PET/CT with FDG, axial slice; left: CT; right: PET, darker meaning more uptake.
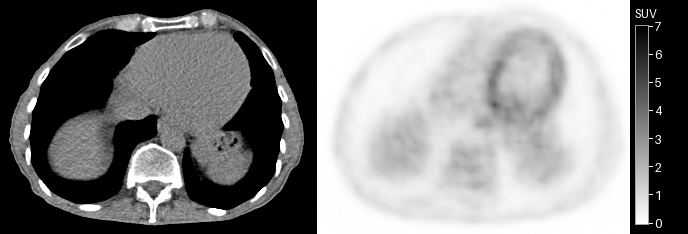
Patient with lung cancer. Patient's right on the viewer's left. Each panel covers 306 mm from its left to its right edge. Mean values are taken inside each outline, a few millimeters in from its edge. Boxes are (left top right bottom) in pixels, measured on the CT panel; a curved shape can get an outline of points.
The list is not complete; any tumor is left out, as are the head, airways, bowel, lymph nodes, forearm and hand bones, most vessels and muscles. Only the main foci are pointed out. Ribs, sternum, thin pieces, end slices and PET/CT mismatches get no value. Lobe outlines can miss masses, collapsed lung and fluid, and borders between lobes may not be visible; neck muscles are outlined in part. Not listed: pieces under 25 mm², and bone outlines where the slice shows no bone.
Lower chest and upper abdomen.
Liver (54 122 98 169): SUVmean 1.9. Left lower lobe (183 85 282 209): SUVmean 0.4. Right lower lobe, (30 74 155 202), SUVmean 0.5. The right middle lobe is at (45 34 147 83), SUVmean 0.3. Left upper lobe outline 234,32 244,35 256,46 272,72 274,83 251,83 250,62: SUVmean 0.3. Spleen, (208 153 245 179), SUVmean 1.7. The stomach is at (197 131 241 162), SUVmean 2.0. Myocardium, outline 219,42 233,43 247,60 250,73 247,95 232,118 221,124 211,124 211,120 237,98 243,82 239,60 232,53 216,50 202,65 192,99 185,108 185,122 180,121 171,107 171,99 199,54, SUVmean 2.1. Left ventricle, (189 51 242 113), SUVmean 1.7. Right ventricle (129 34 227 102): SUVmean 1.8. The aorta is at (160 126 184 150), SUVmean 1.4. The inferior vena cava is at (116 100 148 119), SUVmean 1.4. Left deep back muscles, (159 202 204 222), SUVmean 0.6. Right deep back muscles (108 200 147 219): SUVmean 0.7. The sternum is at (146 17 194 30). Vertebrae (parts of two levels), (128 143 181 196) and (137 188 147 196) and (140 196 167 221), SUVmean 1.9. Right ribs at (65 36 84 50) and (37 69 48 84) and (28 99 36 112) and (25 125 30 139) and (26 148 30 164) and (40 180 50 195) and (80 205 99 210). Left ribs: (263 49 276 68) and (279 86 287 101) and (282 114 289 127) and (280 140 284 152) and (276 160 279 176) and (251 188 264 201) and (208 208 224 215).